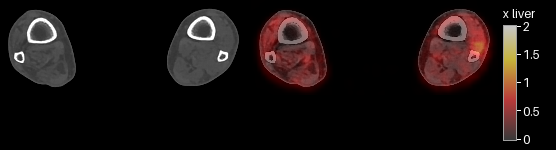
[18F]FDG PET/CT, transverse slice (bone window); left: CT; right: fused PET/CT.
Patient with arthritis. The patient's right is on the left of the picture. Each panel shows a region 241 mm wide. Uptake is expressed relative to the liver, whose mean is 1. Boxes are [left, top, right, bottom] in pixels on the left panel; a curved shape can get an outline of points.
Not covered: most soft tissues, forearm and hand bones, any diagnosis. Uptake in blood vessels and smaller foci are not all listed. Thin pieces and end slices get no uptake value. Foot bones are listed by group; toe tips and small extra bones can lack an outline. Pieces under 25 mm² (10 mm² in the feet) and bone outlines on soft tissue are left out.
Lower legs.
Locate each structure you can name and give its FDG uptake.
The left fibula is at [217, 50, 228, 61]. Right fibula: [14, 50, 24, 61]. Left tibia [188, 15, 216, 40]: about 0.1 x liver. Right tibia, [26, 16, 56, 43], about 0.1 x liver.